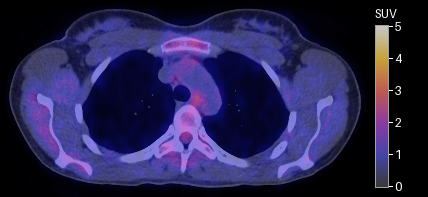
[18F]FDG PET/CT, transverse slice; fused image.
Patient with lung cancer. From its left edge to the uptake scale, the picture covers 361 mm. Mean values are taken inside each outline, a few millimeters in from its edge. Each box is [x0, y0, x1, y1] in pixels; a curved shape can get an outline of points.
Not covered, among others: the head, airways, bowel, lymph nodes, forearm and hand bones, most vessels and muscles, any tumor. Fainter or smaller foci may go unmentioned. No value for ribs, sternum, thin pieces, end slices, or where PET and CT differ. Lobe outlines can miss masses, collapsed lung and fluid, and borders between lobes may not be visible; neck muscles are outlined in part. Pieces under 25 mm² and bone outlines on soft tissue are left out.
Chest.
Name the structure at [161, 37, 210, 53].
Sternum.
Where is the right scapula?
Outline 39,94 52,102 51,126 61,147 71,158 86,162 91,167 90,173 75,161 64,166 56,163 59,147 50,131 50,112 38,101.
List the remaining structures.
Aorta: [180, 61, 220, 114]; mean SUV 1.1
Upper lobe of the right lung: [83, 51, 174, 151]; mean SUV 0.5
Left paraspinal muscles: [189, 154, 219, 173]; mean SUV 1.0
Left ribs: [263, 63, 279, 87] and [287, 112, 294, 131] and outline 202,127 221,149 245,161 246,164 238,165 220,160 214,150 200,137 199,130 and [270, 141, 285, 157]
Right paraspinal muscles: [152, 152, 180, 173]; mean SUV 1.3
Upper lobe of the left lung: [203, 54, 288, 154]; mean SUV 0.5
Vertebrae (parts of two levels): [176, 106, 200, 123] and outline 175,118 183,128 194,128 200,142 214,152 214,157 207,156 199,148 189,148 193,135 188,130 181,131 177,137 182,150 170,150 162,156 155,156 156,149 175,136 and [181, 154, 189, 170]
Right ribs: [92, 60, 108, 82] and [76, 104, 82, 122] and outline 171,125 173,129 171,136 159,145 151,156 137,160 123,159 126,155 134,154 151,145 and [84, 135, 100, 153]
Left scapula: outline 328,96 332,101 320,111 319,130 308,150 312,164 307,168 297,165 288,167 279,176 278,169 281,165 295,161 304,153 317,129 317,104
Lower lobe of the left lung: [223, 148, 249, 156]